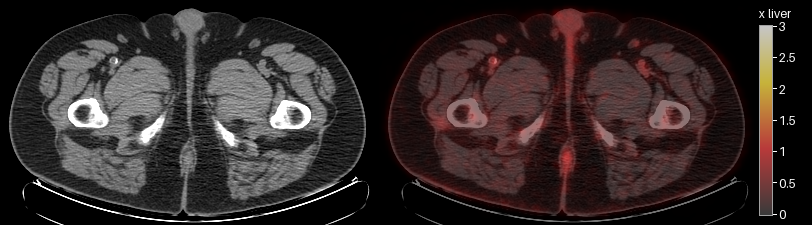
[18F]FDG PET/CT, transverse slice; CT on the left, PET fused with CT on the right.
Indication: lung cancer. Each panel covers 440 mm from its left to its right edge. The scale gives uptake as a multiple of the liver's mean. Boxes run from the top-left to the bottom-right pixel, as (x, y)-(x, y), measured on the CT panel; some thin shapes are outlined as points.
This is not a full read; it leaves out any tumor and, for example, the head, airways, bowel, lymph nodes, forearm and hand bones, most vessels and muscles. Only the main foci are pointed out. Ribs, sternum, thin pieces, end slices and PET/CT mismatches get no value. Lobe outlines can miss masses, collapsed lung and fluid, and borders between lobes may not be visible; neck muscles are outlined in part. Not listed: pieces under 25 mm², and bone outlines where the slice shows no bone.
The slice passes through the pelvis.
On this slice:
Left gluteus maximus: (230, 147)-(313, 195); about 0.2 x liver
Right gluteus maximus: (60, 141)-(143, 191); about 0.2 x liver
Left iliopsoas muscle: (277, 88)-(283, 99)
Left ischiopubic ramus and ischium: outline (214, 120) (233, 135) (237, 141) (234, 146) (229, 145) (217, 131)
Right ischiopubic ramus and ischium: (140, 115)-(164, 143)
Left femur: (271, 100)-(311, 128); about 0.3 x liver
Right femur: (67, 98)-(107, 127); about 0.3 x liver